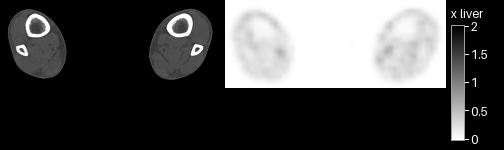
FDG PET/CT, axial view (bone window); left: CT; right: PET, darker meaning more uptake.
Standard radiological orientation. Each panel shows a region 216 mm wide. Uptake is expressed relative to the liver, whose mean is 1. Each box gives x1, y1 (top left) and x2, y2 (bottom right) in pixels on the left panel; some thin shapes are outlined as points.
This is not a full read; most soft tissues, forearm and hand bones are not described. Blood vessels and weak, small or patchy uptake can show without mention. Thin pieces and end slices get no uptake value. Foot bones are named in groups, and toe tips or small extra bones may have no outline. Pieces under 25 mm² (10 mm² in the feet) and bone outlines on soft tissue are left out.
Lower legs.
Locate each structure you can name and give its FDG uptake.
Left fibula at x1=191 y1=43 x2=204 y2=56. Right fibula: x1=16 y1=43 x2=27 y2=56. Left tibia x1=166 y1=12 x2=193 y2=37: mean uptake 0.1 times the liver's. Right tibia x1=25 y1=12 x2=50 y2=37: mean uptake 0.1 times the liver's.